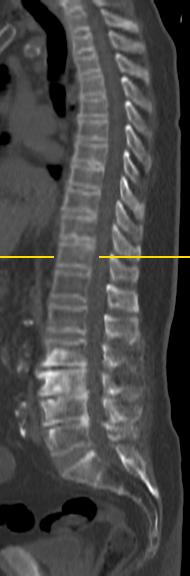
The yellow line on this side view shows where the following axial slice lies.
Level: T11.
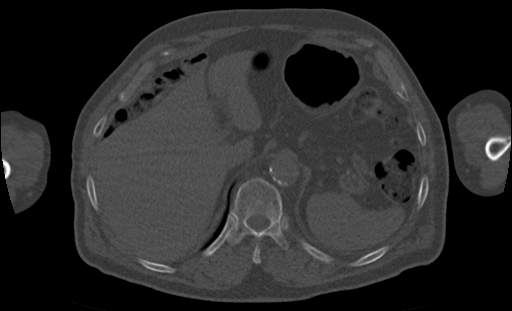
CT, axial slice, bone window.
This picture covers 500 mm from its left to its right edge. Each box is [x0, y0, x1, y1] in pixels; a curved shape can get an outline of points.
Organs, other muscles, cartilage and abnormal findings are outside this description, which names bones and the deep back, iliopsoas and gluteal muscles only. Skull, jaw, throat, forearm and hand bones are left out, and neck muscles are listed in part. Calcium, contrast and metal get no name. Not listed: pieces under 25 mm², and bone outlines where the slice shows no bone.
| Structure | Location |
|---|---|
| part of T10 | [252, 245, 260, 263] |
| T11 vertebra | [228, 177, 288, 249] |
| left 7th rib | [397, 85, 407, 98] |
| left 8th rib | [417, 122, 425, 144] |
| left 9th rib | [418, 174, 428, 207] |
| left 10th rib | [352, 245, 388, 264] |
| left 11th rib | [301, 241, 333, 261] and [282, 217, 288, 229] |
| right 8th rib | [94, 116, 105, 135] |
| right 9th rib | [86, 174, 96, 209] |
| right 10th rib | [138, 259, 174, 272] |
| right 11th rib | outline 229,217 234,220 235,225 228,237 210,255 203,255 204,251 220,235 |
| left humerus | [485, 135, 510, 161] |
| right humerus | [5, 162, 10, 173] |
| left deep back muscles | [263, 245, 320, 281] |
| right deep back muscles | [191, 244, 250, 283] |